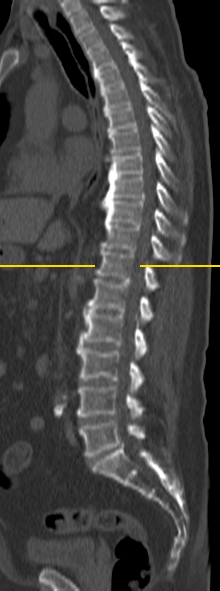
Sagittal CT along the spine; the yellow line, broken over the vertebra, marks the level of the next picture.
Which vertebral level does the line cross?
The line runs through the body of T12.
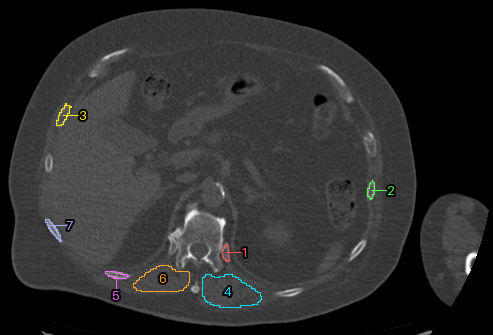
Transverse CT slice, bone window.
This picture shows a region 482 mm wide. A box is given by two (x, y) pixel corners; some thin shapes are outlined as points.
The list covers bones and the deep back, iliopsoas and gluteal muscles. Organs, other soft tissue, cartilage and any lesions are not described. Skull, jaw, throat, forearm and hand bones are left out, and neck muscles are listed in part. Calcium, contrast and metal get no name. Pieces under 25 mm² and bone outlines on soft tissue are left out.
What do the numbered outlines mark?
1: left rib 12
2: left rib 9
3: right rib 8
4: left paraspinal muscles
5: right rib 11
6: right paraspinal muscles
7: right rib 10
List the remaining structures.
Part of T11: (192, 282)-(198, 291)
T12: (176, 206)-(224, 271)
Left rib 8: (364, 132)-(375, 154)
Left rib 10: (349, 239)-(366, 261)
Left rib 11: (276, 288)-(303, 296)
Right rib 9: (45, 154)-(52, 170)
Right rib 12: (168, 240)-(176, 254)
Left humerus: (466, 252)-(476, 263)